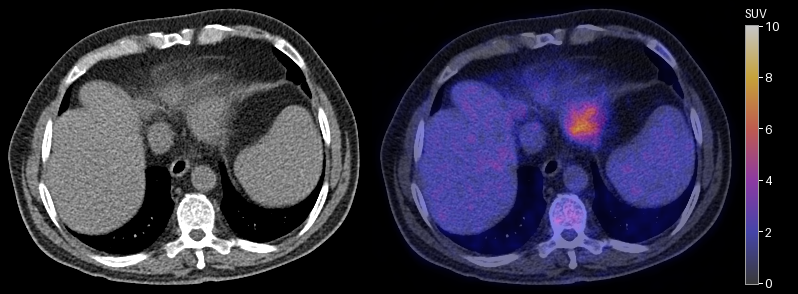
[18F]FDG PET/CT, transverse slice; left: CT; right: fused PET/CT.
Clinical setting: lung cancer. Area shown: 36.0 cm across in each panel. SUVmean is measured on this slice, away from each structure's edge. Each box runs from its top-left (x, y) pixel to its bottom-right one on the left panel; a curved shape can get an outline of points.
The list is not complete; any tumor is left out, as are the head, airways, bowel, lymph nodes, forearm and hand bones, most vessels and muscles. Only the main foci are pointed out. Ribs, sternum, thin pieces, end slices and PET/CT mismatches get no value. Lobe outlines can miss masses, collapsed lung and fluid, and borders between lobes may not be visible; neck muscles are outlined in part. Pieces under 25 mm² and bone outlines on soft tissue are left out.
Lower chest and upper abdomen.
The liver is at (49, 81) to (144, 233), SUVmean about 2.1. Left lower lobe, outline (220, 164) (224, 164) (234, 189) (258, 207) (287, 208) (304, 201) (322, 174) (321, 189) (307, 217) (290, 232) (268, 241) (249, 240) (232, 229) (221, 210) (223, 184), SUVmean about 1.0. Right lower lobe outline (152, 167) (167, 171) (168, 193) (173, 202) (167, 223) (153, 243) (137, 252) (112, 253) (89, 246) (74, 235) (72, 231) (99, 236) (127, 224) (145, 201) (146, 170): SUVmean about 0.9. The right middle lobe is at (60, 90) to (70, 112). Left upper lobe: outline (274, 48) (285, 54) (301, 70) (308, 90) (303, 89) (301, 84) (289, 80) (288, 68) (275, 55). Spleen (234, 105) to (321, 203): SUVmean about 2.0. Myocardium (189, 87) to (234, 141): SUVmean about 5.6. The right ventricle is at (160, 76) to (213, 110). Aorta (191, 165) to (216, 190): SUVmean about 1.5. Inferior vena cava, (148, 124) to (173, 153), SUVmean about 1.7. Left deep back muscles (205, 250) to (251, 266): SUVmean about 0.9. Right deep back muscles (146, 250) to (194, 270): SUVmean about 0.8. Sternum at (160, 32) to (189, 47). Vertebrae (parts of two levels), (166, 194) to (230, 257) and (197, 250) to (204, 267), SUVmean about 2.5. Right ribs at (66, 67) to (83, 83) and (43, 122) to (51, 161) and (40, 184) to (60, 229) and (95, 253) to (147, 266). The left ribs are at (275, 41) to (305, 67) and (318, 110) to (328, 144) and outline (325, 185) (327, 192) (321, 209) (310, 226) (300, 235) (300, 231) (308, 223) (315, 202) and (229, 239) to (273, 252).